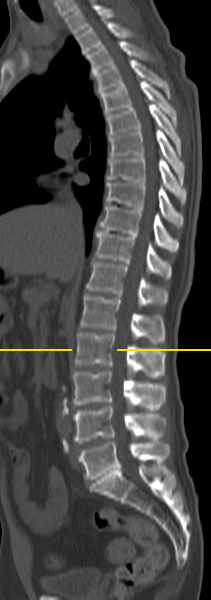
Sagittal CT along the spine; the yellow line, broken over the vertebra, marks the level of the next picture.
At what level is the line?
The line runs through the body of L2.
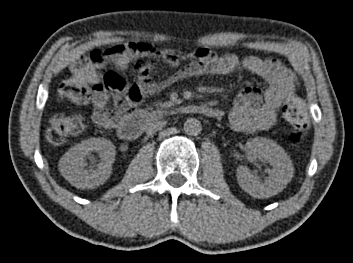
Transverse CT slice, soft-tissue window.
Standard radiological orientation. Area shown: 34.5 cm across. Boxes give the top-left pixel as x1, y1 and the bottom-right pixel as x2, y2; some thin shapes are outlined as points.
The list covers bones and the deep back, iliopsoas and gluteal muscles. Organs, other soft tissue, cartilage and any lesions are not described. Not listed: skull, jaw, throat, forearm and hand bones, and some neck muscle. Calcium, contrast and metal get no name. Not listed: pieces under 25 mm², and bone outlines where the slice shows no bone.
| Structure | Location |
|---|---|
| L2 | outline 174,137 192,141 198,157 196,182 218,196 214,199 202,192 180,192 175,201 175,222 171,220 173,198 169,189 161,192 150,188 130,191 139,184 150,183 157,176 156,157 160,144 |
| left rib 10 | x1=310 y1=104 x2=320 y2=120 |
| left rib 11 | x1=309 y1=159 x2=315 y2=174 |
| left rib 12 | x1=266 y1=202 x2=277 y2=209 |
| right rib 10 | x1=38 y1=85 x2=46 y2=107 |
| right rib 11 | x1=35 y1=150 x2=41 y2=166 |
| right rib 12 | x1=73 y1=196 x2=87 y2=203 |
| left paraspinal muscles | x1=179 y1=198 x2=255 y2=240 |
| right paraspinal muscles | x1=88 y1=195 x2=169 y2=234 |
| left psoas muscle | x1=201 y1=142 x2=223 y2=186 |
| right psoas muscle | x1=125 y1=145 x2=152 y2=180 |